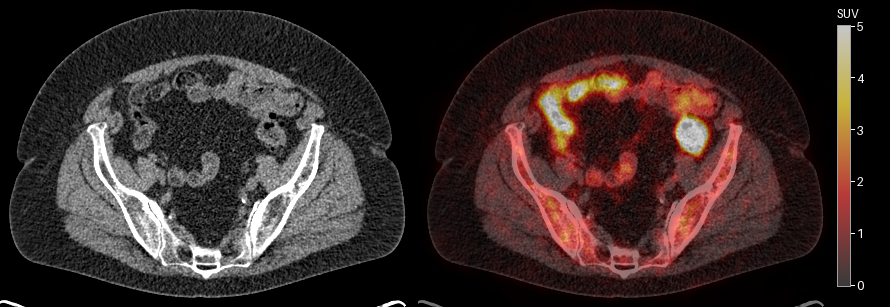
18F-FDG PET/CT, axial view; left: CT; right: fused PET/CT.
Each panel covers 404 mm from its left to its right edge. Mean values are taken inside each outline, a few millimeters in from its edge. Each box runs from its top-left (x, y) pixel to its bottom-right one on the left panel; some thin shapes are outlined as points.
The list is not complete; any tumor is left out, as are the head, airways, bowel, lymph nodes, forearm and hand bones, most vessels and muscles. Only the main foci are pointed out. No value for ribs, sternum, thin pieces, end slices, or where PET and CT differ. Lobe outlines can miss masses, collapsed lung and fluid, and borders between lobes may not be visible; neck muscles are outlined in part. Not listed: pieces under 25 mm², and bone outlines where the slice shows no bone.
Pelvic level.
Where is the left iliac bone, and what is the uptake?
Outline (313, 125) (323, 126) (314, 177) (297, 198) (277, 236) (261, 253) (253, 254) (250, 241) (253, 215) (262, 200) (295, 173) (312, 136); mean SUV 1.7.
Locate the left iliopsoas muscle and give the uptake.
Outline (307, 131) (311, 131) (311, 136) (294, 173) (280, 187) (267, 187) (256, 174) (259, 160) (272, 157) (278, 163) (283, 162); mean SUV 0.6.
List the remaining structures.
Right iliac vein: (156, 168) to (164, 182)
Right iliac artery: (148, 154) to (157, 162)
Right gluteus maximus: outline (67, 215) (81, 218) (105, 234) (150, 255) (163, 270) (158, 273) (141, 270) (84, 244) (65, 228) (64, 217); mean SUV 0.5
Right gluteus medius: (58, 154) to (126, 231); mean SUV 0.6
Left iliac artery: (256, 155) to (261, 161)
Left iliac vein: (245, 177) to (257, 190)
Right iliac bone: outline (94, 123) (104, 125) (104, 148) (113, 173) (125, 186) (147, 198) (150, 211) (160, 223) (160, 245) (154, 256) (135, 238) (121, 205) (96, 173) (93, 140) (87, 131); mean SUV 1.8
Right gluteus minimus: outline (84, 140) (89, 142) (93, 170) (115, 204) (104, 199) (85, 179) (81, 167) (81, 145); mean SUV 0.7
Left gluteus medius: outline (338, 146) (343, 146) (351, 157) (358, 185) (357, 202) (349, 210) (328, 217) (320, 224) (290, 233) (288, 228) (302, 209) (332, 182); mean SUV 0.5
Sacrum: outline (151, 205) (160, 208) (167, 227) (180, 240) (180, 244) (175, 246) (175, 254) (182, 262) (193, 258) (190, 245) (218, 249) (222, 260) (234, 260) (241, 254) (241, 239) (247, 232) (249, 265) (224, 267) (207, 278) (187, 265) (165, 265) (159, 256) (162, 225); mean SUV 1.2
Left gluteus maximus: outline (350, 215) (358, 218) (357, 231) (351, 236) (302, 254) (278, 267) (253, 270) (253, 266) (288, 242) (315, 234); mean SUV 0.3
Left gluteus minimus: outline (324, 135) (331, 137) (337, 146) (331, 176) (312, 199) (298, 205) (298, 198) (318, 173) (321, 164) (319, 143); mean SUV 0.6
Right iliopsoas muscle: (107, 145) to (155, 190); mean SUV 0.6
There is increased uptake outside the named organs at (259, 117) to (288, 152), (123, 94) to (153, 132), (150, 83) to (167, 99) and (180, 79) to (202, 88) (brightest of these: peak above the display maximum of SUV 5).